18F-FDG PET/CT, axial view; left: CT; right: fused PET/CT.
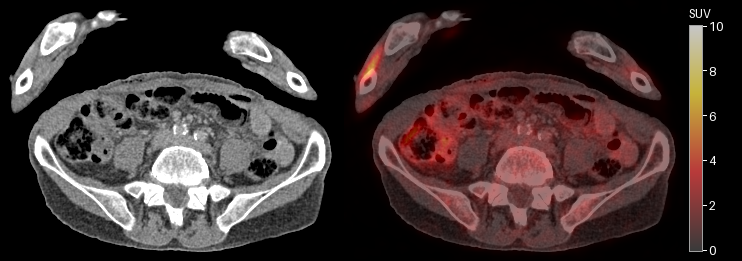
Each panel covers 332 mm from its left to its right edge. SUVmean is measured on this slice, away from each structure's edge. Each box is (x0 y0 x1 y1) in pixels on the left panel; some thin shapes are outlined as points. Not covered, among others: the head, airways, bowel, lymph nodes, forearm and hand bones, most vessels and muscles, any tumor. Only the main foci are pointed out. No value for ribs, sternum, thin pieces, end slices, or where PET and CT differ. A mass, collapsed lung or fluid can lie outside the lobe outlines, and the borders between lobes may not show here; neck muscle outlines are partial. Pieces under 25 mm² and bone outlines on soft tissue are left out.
Pelvic level.
[{"structure": "left common iliac artery", "location": "(194 130 208 141)"}, {"structure": "right common iliac artery", "location": "(172 122 188 135)"}, {"structure": "left iliac vein", "location": "(169 136 213 154)"}, {"structure": "right common iliac vein", "location": "(151 130 170 149)", "uptake": "SUVmean 1.6"}, {"structure": "left deep back muscles", "location": "(183 215 217 246)", "uptake": "SUVmean 0.8"}, {"structure": "right deep back muscles", "location": "(135 207 170 243)", "uptake": "SUVmean 0.8"}, {"structure": "left gluteus medius", "location": "outline 308,175 313,175 313,181 299,197 265,214 251,217 251,213 266,199", "uptake": "SUVmean 0.7"}, {"structure": "right gluteus medius", "location": "outline 52,173 96,202 103,215 94,214 67,197 55,183", "uptake": "SUVmean 0.7"}, {"structure": "left psoas", "location": "(220 139 250 172)", "uptake": "SUVmean 1.1"}, {"structure": "left iliacus", "location": "outline 292,167 294,169 287,177 268,188 251,192 241,189 243,185 256,184 275,173 287,172"}, {"structure": "right psoas", "location": "(112 136 143 169)", "uptake": "SUVmean 0.8"}, {"structure": "right iliacus", "location": "(66 169 103 186)"}, {"structure": "left ilium", "location": "outline 314,129 322,136 325,147 322,168 272,192 228,231 221,231 217,218 235,196 273,189 294,174", "uptake": "SUVmean 1.4"}, {"structure": "right ilium", "location": "outline 38,135 45,138 60,168 75,181 122,196 126,209 134,218 130,231 109,217 93,198 40,163 35,155", "uptake": "SUVmean 1.5"}, {"structure": "sacrum", "location": "(124 181 162 198) and (194 185 230 200) and (166 204 173 217) and (177 209 182 215)", "uptake": "SUVmean 1.5"}, {"structure": "vertebra", "location": "(152 147 208 183) and (149 196 162 204) and (189 196 202 208)", "uptake": "SUVmean 2.1"}]
Focal uptake in or next to an elbow, forearm or hand, at (19 54 34 78): peak SUV 6.1 in this picture.
Further areas of uptake in the abdomen or pelvis: (61 127 72 142) and (98 138 104 145); brightest of these: peak SUV 4.7 in this picture.